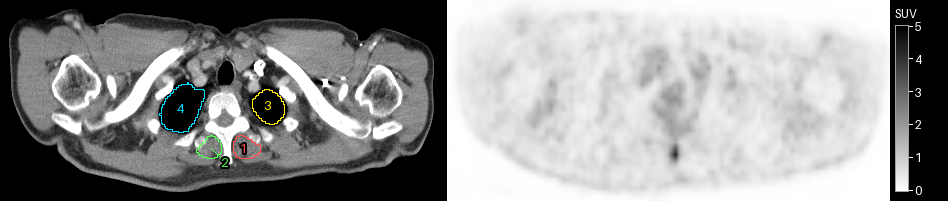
18F-FDG PET/CT, axial view; CT on the left, PET in inverted gray scale on the right.
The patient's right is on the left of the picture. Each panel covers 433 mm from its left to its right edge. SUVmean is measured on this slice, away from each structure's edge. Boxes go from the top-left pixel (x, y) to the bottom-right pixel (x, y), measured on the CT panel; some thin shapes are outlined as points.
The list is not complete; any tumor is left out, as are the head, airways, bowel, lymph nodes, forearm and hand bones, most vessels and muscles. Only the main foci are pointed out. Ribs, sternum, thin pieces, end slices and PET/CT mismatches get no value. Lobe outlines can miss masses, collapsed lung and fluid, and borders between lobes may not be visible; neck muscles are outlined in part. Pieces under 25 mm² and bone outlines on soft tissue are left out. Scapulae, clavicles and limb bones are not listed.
Lower neck and top of the chest.
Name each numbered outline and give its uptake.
1: left deep back muscles, SUVmean 0.8
2: right deep back muscles, SUVmean 0.8
3: left upper lobe
4: right upper lobe, SUVmean 0.5
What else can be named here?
Vertebrae (parts of two levels): (209, 93) to (240, 117) and outline (241, 118) (248, 122) (248, 128) (232, 135) (229, 142) (231, 161) (225, 163) (221, 161) (225, 154) (221, 139) (214, 132) (207, 131) (205, 125) (214, 122) (218, 127) (226, 129) and (250, 135) to (258, 141) and (195, 138) to (204, 146); SUVmean 1.7
Right ribs: (156, 84) to (172, 98) and (148, 119) to (158, 132) and (177, 130) to (197, 144)
Left ribs: (279, 89) to (294, 101) and (284, 118) to (297, 130) and (265, 133) to (271, 139)